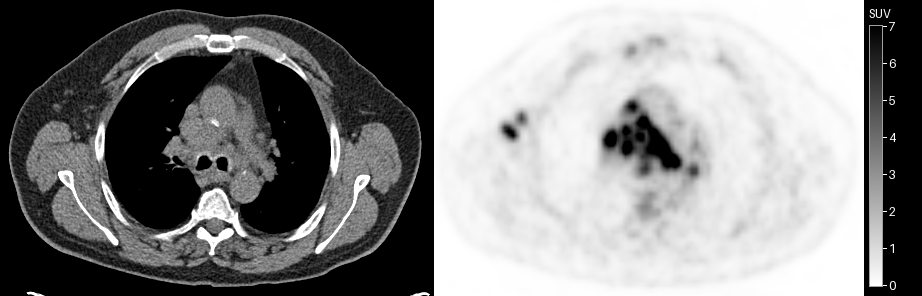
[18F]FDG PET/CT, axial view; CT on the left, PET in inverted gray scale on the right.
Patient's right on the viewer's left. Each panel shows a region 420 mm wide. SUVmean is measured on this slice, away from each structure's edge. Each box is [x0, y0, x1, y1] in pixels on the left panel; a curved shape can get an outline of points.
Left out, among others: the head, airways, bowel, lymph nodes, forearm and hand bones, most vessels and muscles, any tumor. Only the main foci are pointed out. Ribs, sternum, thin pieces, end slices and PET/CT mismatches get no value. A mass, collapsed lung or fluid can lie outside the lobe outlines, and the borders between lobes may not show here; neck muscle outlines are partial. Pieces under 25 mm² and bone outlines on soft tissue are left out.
Thoracic level.
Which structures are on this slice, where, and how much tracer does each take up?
Left lower lobe [241, 196, 306, 232]: SUVmean 0.8. The right lower lobe is at outline 190,196 196,196 195,201 180,221 164,228 145,225 145,222 158,221 172,215. Left upper lobe, [254, 58, 329, 215], SUVmean 0.5. Right upper lobe [105, 58, 227, 223]: SUVmean 0.5. Aorta [201, 87, 235, 124] and [230, 172, 261, 203]: SUVmean 1.7. Pulmonary artery at outline 242,113 246,113 249,119 250,140 269,165 266,169 245,158 236,131. Left deep back muscles [219, 239, 260, 260]: SUVmean 0.8. Right deep back muscles, [167, 238, 207, 258], SUVmean 0.7. Left scapula: outline 360,175 369,177 367,183 358,192 355,203 341,226 322,249 316,252 318,245 331,235 349,210 353,202 354,183. The right scapula is at outline 64,170 72,173 73,186 83,207 114,236 116,244 85,213 71,189 60,179 58,174. Sternum: [206, 35, 234, 52]. Vertebrae (parts of two levels), [199, 189, 230, 221] and [197, 227, 210, 235] and [219, 229, 230, 234] and [197, 230, 232, 254], SUVmean 2.6. Right ribs: [124, 53, 160, 92] and [96, 125, 104, 161] and [102, 184, 129, 225] and [156, 211, 199, 239]. Left ribs: [279, 55, 306, 80] and [331, 125, 338, 175] and outline 324,205 317,225 307,234 293,240 285,240 290,238 and [231, 214, 247, 235].
Increased uptake in the chest, near the midline, next to the aorta and the right upper lobe covers [168, 100, 248, 175] (peak above SUV 7, the top of the scale). Focal uptake in the chest, right of the midline, at [68, 124, 83, 139]: peak above SUV 7, the top of the scale. Focal uptake in the chest, left of the midline, next to the pulmonary artery and the aorta, at [254, 166, 263, 175]: peak SUV 5.3 in this picture. A focus of increased uptake lies in the chest, right of the midline, at [83, 113, 91, 123]; peak SUV 5.1 in this picture.